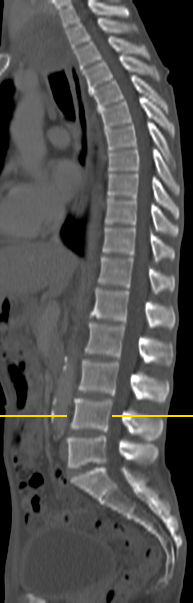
The yellow line on this side view shows where the following axial slice lies.
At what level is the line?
Level: L4.
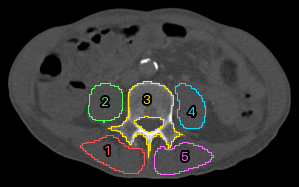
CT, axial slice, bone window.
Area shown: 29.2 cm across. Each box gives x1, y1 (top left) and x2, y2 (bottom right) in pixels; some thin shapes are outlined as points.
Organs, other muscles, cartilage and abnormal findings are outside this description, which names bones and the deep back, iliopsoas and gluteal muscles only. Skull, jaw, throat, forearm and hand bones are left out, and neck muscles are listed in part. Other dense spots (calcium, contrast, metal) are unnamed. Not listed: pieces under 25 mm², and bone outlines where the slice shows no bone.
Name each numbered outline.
1: right paraspinal muscles
2: right psoas muscle
3: L4
4: left psoas muscle
5: left paraspinal muscles